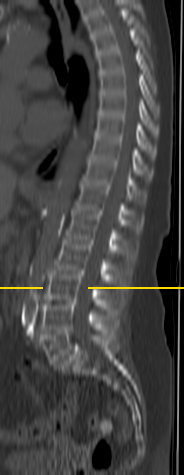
The yellow line on this side view shows where the following axial slice lies.
The line crosses the L3 vertebral body.
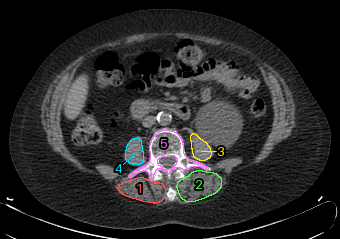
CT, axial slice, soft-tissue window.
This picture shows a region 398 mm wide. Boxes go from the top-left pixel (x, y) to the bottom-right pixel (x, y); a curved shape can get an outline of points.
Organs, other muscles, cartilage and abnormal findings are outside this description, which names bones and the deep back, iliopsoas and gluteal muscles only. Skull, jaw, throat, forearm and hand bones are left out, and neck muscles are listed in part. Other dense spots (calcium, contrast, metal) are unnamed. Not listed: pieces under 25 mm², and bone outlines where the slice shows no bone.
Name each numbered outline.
1: right paraspinal muscles
2: left paraspinal muscles
3: left psoas muscle
4: right psoas muscle
5: L3
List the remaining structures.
Part of L2: (167, 189) to (175, 199) and (176, 171) to (182, 178) and (155, 172) to (161, 179)